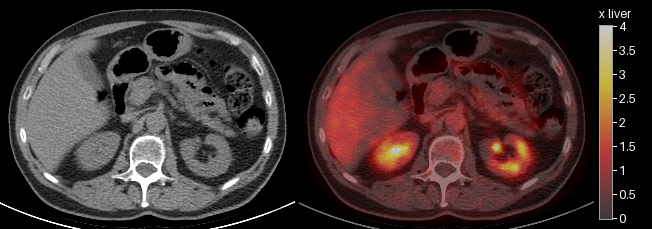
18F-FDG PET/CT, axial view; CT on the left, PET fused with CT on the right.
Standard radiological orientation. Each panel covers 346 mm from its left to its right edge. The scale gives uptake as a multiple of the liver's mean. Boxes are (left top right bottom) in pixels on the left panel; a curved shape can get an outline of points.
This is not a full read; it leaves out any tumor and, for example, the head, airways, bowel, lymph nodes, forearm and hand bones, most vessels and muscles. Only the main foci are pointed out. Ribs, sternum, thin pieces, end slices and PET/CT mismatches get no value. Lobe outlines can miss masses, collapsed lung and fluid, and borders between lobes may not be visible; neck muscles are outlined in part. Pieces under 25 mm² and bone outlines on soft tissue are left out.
Abdominal level.
Left adrenal gland at (178 122 188 125). The gallbladder is at (75 53 101 88), mean uptake 0.5 times the liver's. Left kidney (180 134 231 176): mean uptake 1.8 times the liver's. The right kidney is at (77 131 119 170), mean uptake 2.3 times the liver's. The liver is at (27 39 109 170), here 1.0 times the whole liver's mean. Pancreas, outline 186,101 203,108 211,119 218,118 220,124 232,134 216,130 201,120 196,120 186,109 180,109 and (129 76 162 103), mean uptake 0.7 times the liver's. Stomach, (107 28 191 79), mean uptake 0.2 times the liver's. Aorta, (146 110 167 130), mean uptake 1.0 times the liver's. Inferior vena cava at (120 112 136 121). The portal and splenic vein is at (137 89 176 104). Left deep back muscles, (149 182 209 209), mean uptake 0.4 times the liver's. Right deep back muscles, (75 183 139 208), mean uptake 0.4 times the liver's. Left psoas: (167 153 174 171). The right psoas is at (117 153 124 168). The vertebra is at outline 146,136 156,137 161,141 163,159 160,171 171,179 163,183 159,179 150,182 145,190 147,204 143,206 143,191 138,181 113,177 129,169 133,143, mean uptake 0.8 times the liver's. Right ribs: (23 88 29 99) and (21 129 25 142) and (44 173 57 182). The left ribs are at (255 64 262 74) and (266 92 270 105) and (264 138 270 152) and (222 179 237 189).
On PET there is increased uptake at (192 142 202 152), (201 162 220 172) and (218 141 227 157), in or next to the left kidney (brightest of these: peak above 4 times the liver's mean, the top of the scale). Increased uptake in or close to the right kidney lies at (79 143 110 165); peak above 4 times the liver's mean, the top of the scale.